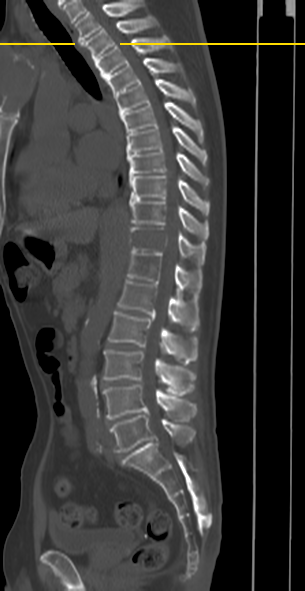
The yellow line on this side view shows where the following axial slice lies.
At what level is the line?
The line crosses the T2 vertebral body.
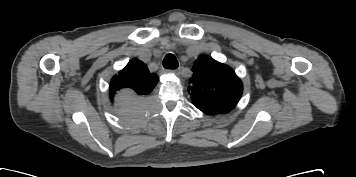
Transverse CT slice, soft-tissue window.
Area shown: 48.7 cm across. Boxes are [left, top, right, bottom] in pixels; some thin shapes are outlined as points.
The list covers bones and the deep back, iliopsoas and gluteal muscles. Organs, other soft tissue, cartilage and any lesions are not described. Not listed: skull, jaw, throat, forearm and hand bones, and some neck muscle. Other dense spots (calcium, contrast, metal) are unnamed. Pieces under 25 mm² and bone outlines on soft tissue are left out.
| Structure | Location |
|---|---|
| T2 vertebra | [158, 76, 181, 99] |
| part of T3 | outline 163,101 165,101 164,105 168,112 172,112 180,102 182,108 193,116 189,118 178,114 170,129 169,140 166,139 168,133 166,118 159,113 154,115 163,109 |
| left 1st rib | [211, 51, 225, 61] |
| left 2nd rib | [236, 66, 245, 77] |
| left 3rd rib | [183, 99, 202, 116] and [238, 93, 248, 108] |
| right 1st rib | [113, 58, 128, 69] |
| right 2nd rib | [100, 78, 107, 90] |
| right 3rd rib | [106, 113, 119, 126] |
| left clavicle | [180, 24, 203, 39] |
| right clavicle | [128, 28, 158, 43] |
| left humerus | [291, 57, 311, 74] |
| right humerus | [40, 53, 59, 74] |
| left scapula | outline 261,111 265,111 269,118 267,120 257,121 242,139 229,146 229,143 242,137 251,128 258,113 |
| right scapula | outline 78,111 85,116 91,133 101,145 111,153 110,155 97,145 97,142 91,136 84,123 81,122 77,124 74,121 73,114 |
| left deep back muscles | [175, 117, 197, 136] |
| right deep back muscles | [144, 116, 165, 138] |